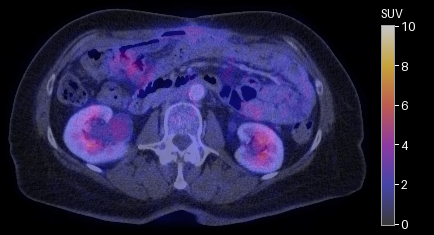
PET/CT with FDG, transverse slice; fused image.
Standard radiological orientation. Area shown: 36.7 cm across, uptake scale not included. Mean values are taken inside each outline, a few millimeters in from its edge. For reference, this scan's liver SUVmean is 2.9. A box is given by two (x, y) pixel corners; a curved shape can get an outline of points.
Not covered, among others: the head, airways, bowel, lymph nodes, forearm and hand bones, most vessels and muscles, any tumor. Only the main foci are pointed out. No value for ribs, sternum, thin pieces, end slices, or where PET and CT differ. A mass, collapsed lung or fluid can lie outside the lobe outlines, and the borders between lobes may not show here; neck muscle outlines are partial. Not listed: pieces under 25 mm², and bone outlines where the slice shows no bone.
Abdominal level.
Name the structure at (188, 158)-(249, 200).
Left deep back muscles, SUVmean 0.8.
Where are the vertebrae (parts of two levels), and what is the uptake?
Outline (176, 103) (191, 103) (200, 111) (200, 142) (218, 154) (212, 151) (201, 164) (196, 164) (198, 155) (195, 151) (185, 150) (181, 154) (177, 150) (168, 150) (164, 162) (161, 162) (161, 155) (151, 148) (139, 148) (139, 144) (158, 143) (164, 137) (165, 111) and (164, 152)-(171, 160) and (185, 154)-(195, 162) and (175, 168)-(184, 188); SUVmean 2.0.
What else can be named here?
Left kidney: (235, 123)-(283, 171); SUVmean 3.1, similar to the liver
Left psoas: (205, 112)-(223, 147); SUVmean 1.3
Right kidney: (64, 104)-(127, 162); SUVmean 2.9, similar to the liver
Left ribs: (316, 81)-(321, 93) and (312, 129)-(320, 148) and (264, 172)-(277, 177)
Aorta: (188, 83)-(204, 99); SUVmean 2.3, below the liver
Right deep back muscles: (112, 155)-(172, 196); SUVmean 0.9
Right ribs: (47, 75)-(54, 93) and (47, 126)-(55, 147) and (87, 165)-(100, 171)
Right psoas: (141, 114)-(157, 142); SUVmean 1.1
On PET there is increased uptake at (258, 136)-(267, 144) and (259, 151)-(266, 160), in or next to the left kidney (brightest of these: peak SUV 4.9 in this picture). Increased uptake in or close to the right kidney lies at (88, 142)-(95, 148); peak SUV 4.7 in this picture.